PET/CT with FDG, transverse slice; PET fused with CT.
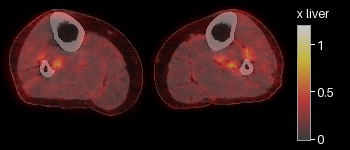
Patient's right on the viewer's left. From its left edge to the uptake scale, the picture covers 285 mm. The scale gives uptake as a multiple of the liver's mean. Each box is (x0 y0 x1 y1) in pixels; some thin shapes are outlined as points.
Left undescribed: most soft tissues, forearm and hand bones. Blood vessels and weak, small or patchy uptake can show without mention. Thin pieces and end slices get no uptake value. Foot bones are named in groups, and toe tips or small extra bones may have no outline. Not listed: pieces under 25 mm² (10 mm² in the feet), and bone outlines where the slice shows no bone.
The slice passes through the lower legs.
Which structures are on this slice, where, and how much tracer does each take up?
Left fibula: (240 58 253 74). The right fibula is at (40 60 53 77). Left tibia (205 11 237 50): mean uptake 0.1 times the liver's. The right tibia is at (50 11 84 51), mean uptake 0.1 times the liver's.